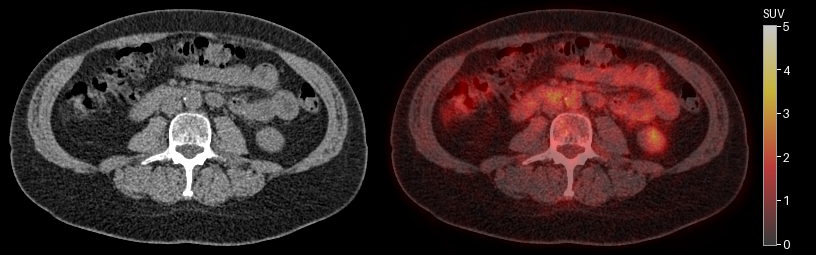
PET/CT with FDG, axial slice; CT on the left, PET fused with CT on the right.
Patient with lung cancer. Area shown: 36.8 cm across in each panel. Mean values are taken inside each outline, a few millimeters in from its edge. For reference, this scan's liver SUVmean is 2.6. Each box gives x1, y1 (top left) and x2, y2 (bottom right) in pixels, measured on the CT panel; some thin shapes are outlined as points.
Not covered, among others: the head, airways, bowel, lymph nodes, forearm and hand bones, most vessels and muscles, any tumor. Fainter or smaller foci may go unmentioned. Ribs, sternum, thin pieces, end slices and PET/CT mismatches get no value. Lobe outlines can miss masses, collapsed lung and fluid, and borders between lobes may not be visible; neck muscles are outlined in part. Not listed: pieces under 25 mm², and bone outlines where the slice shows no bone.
Abdominal level.
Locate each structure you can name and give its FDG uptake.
| Structure | Location | Uptake |
|---|---|---|
| left kidney | x1=257 y1=127 x2=283 y2=151 | SUVmean 2.0, below the liver |
| aorta | x1=183 y1=90 x2=202 y2=108 | SUVmean 2.0, below the liver |
| inferior vena cava | x1=161 y1=100 x2=182 y2=114 | - |
| left deep back muscles | x1=195 y1=166 x2=259 y2=203 | SUVmean 0.6 |
| right deep back muscles | x1=117 y1=164 x2=185 y2=200 | SUVmean 0.6 |
| left psoas | x1=215 y1=116 x2=245 y2=154 | SUVmean 0.8 |
| right psoas | x1=130 y1=118 x2=165 y2=152 | SUVmean 0.9 |
| vertebra | outline 180,113 205,116 211,130 208,148 216,155 194,164 189,184 191,196 183,194 187,177 182,163 174,162 171,157 143,163 150,156 159,155 169,148 170,123 | SUVmean 1.4 |